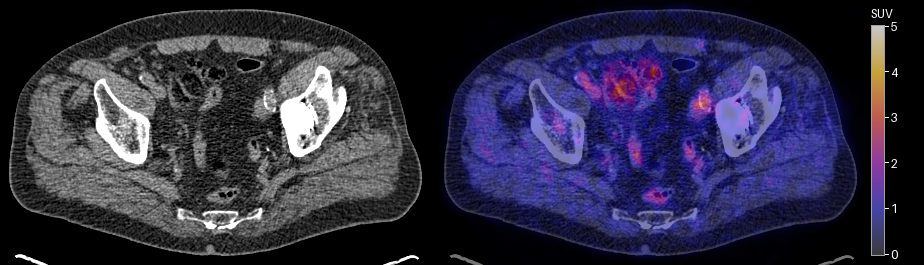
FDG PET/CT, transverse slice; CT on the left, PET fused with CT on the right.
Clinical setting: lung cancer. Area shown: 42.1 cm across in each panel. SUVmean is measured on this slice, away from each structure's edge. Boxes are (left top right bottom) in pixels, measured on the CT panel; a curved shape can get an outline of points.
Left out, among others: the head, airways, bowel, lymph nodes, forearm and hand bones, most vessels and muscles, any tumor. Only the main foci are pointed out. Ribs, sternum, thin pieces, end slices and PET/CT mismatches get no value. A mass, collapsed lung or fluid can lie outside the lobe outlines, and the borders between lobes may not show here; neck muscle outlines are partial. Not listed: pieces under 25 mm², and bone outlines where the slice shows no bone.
Pelvis.
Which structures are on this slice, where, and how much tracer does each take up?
Left external iliac or femoral artery: (263 86 275 108). Right external iliac artery: (139 73 153 84). Left external iliac vein at (254 100 269 118). The right external iliac vein is at (150 83 165 98). Left gluteus maximus, (266 154 396 227), SUVmean about 0.8. Right gluteus maximus, outline 37,160 84,169 141,188 169,206 179,227 170,232 104,205 49,192 37,181 34,172, SUVmean about 0.8. Left gluteus medius, (316 119 389 168) and (371 80 379 101), SUVmean about 0.9. The right gluteus medius is at (31 89 88 164), SUVmean about 1.0. Left gluteus minimus outline 353,80 359,86 355,116 344,135 329,150 325,150 323,146 328,137 347,112: SUVmean about 1.0. The right gluteus minimus is at outline 77,85 84,86 84,102 90,121 116,159 105,158 89,147 69,118 66,93, SUVmean about 0.8. Left iliopsoas (279 53 343 93): SUVmean about 0.8. Right iliopsoas, (83 65 152 113), SUVmean about 0.7. The left hip bone is at (280 66 344 156), SUVmean about 0.8. The right ilium is at (94 80 149 164), SUVmean about 0.9. Sacrum, (177 208 261 229), SUVmean about 0.5.